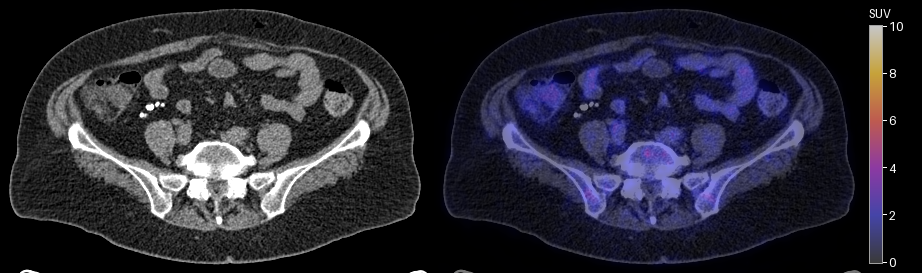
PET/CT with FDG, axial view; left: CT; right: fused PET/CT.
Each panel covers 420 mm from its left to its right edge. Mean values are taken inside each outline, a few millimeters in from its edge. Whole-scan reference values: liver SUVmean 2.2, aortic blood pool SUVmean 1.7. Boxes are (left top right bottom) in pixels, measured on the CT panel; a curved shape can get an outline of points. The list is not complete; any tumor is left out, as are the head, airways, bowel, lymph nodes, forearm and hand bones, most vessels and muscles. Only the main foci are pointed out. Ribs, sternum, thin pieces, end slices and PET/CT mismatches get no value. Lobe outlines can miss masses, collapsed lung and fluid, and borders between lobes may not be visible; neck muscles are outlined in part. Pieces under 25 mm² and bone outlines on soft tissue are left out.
The slice passes through the pelvis.
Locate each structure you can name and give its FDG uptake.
| Structure | Location | Uptake |
|---|---|---|
| left iliac artery | (233 126 249 136) | - |
| right iliac artery | (176 122 189 125) | - |
| left iliac vein | (221 129 246 145) | - |
| right iliac vein | (176 126 190 144) | - |
| left deep back muscles | (225 200 258 228) | SUVmean about 0.9 |
| right deep back muscles | (171 199 212 228) | SUVmean about 0.9 |
| left gluteus medius | outline 355,146 363,149 363,161 354,173 311,191 300,201 288,201 291,189 307,172 | SUVmean about 0.8 |
| right gluteus medius | outline 71,151 95,155 126,172 141,186 147,201 139,201 126,188 88,173 73,161 | SUVmean about 0.7 |
| left psoas | (256 123 289 159) | SUVmean about 1.1 |
| left iliacus | (282 159 304 168) | - |
| right psoas | (147 122 173 156) | SUVmean about 1.0 |
| right iliacus | (119 155 153 168) | - |
| left ilium | outline 359,120 364,120 369,126 366,141 304,171 287,191 284,210 267,219 261,203 278,181 278,174 314,162 337,146 | SUVmean about 1.6 |
| right ilium | outline 74,122 104,151 155,177 158,187 170,197 169,211 163,218 151,211 147,191 126,168 71,144 68,129 | SUVmean about 1.8 |
| sacrum | (221 169 273 190) and (159 174 204 190) and (193 168 204 174) | SUVmean about 1.6 |
| vertebra | (184 142 253 178) and (228 185 241 198) and (193 188 206 199) | SUVmean about 2.0 |